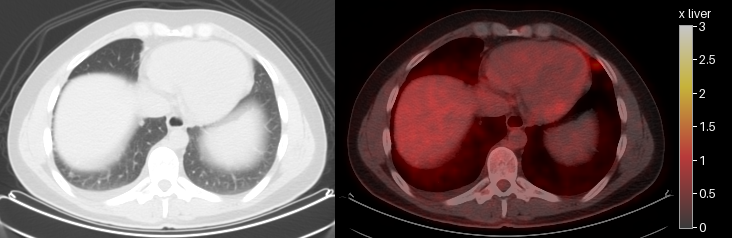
FDG PET/CT, axial slice (lung window); left: CT; right: fused PET/CT.
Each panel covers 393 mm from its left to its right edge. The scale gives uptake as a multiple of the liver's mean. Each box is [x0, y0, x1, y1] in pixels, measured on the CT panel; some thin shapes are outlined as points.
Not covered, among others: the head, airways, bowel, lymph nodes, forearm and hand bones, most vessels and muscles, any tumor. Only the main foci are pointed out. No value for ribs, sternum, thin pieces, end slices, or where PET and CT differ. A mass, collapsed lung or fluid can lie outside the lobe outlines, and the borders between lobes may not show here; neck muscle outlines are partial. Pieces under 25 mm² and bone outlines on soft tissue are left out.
Level of the lung bases and upper abdomen.
Outlined structures:
- Liver: [57, 76, 144, 164]; mean uptake on this slice 0.9 times the whole liver's mean
- Left lower lobe: [184, 90, 281, 194]; mean uptake 0.3 times the liver's
- Right lower lobe: outline 163,116 166,118 166,134 149,148 138,176 116,192 87,193 64,179 55,165 53,150 68,166 76,170 97,170 118,158 135,126 142,124 144,118; mean uptake 0.5 times the liver's
- Right middle lobe: [68, 38, 142, 82]; mean uptake 0.3 times the liver's
- Left upper lobe: [251, 67, 273, 91]
- Spleen: [208, 116, 253, 156]
- Myocardium: outline 225,47 236,49 245,58 248,66 245,87 227,111 209,120 199,120 185,106 182,86 209,56; mean uptake 0.5 times the liver's
- Right atrium: [150, 75, 169, 92]
- Left ventricle: [195, 53, 241, 107]; mean uptake 0.6 times the liver's
- Right ventricle: [153, 41, 225, 86]; mean uptake 0.6 times the liver's
- Aorta: [169, 129, 188, 147]; mean uptake 0.5 times the liver's
- Inferior vena cava: [141, 94, 170, 116]; mean uptake 0.6 times the liver's
- Left deep back muscles: [169, 198, 214, 217]; mean uptake 0.2 times the liver's
- Right deep back muscles: [118, 199, 161, 219]; mean uptake 0.3 times the liver's
- Sternum: [164, 30, 181, 34]
- Vertebrae (parts of two levels): [138, 148, 190, 203] and [163, 200, 166, 215]; mean uptake 0.6 times the liver's
- Right ribs: [68, 52, 87, 68] and [48, 86, 58, 110] and [44, 129, 51, 154] and [53, 172, 72, 195] and outline 147,177 149,182 135,198 115,204 108,203 109,200 134,188
- Left ribs: [260, 58, 277, 81] and [278, 99, 287, 121] and [278, 136, 286, 158] and [242, 177, 268, 201] and outline 179,177 218,199 213,201 192,195 179,183